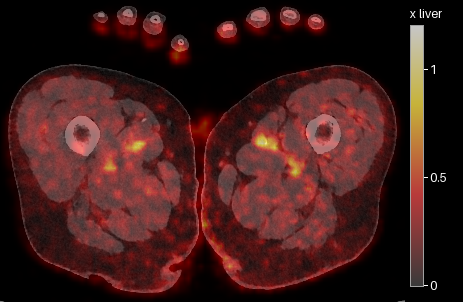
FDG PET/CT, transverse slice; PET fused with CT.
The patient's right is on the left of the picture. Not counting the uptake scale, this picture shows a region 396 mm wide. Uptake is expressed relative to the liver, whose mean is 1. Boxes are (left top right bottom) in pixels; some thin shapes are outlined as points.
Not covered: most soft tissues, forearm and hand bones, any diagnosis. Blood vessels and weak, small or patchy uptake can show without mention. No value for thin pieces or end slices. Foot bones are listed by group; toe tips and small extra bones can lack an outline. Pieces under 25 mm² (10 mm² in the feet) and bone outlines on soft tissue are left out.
Thighs.
Left gluteus maximus at (306 220 323 240). The left femur is at (305 113 341 153), about 0.2 x liver. Right femur, (64 114 100 155), about 0.2 x liver.